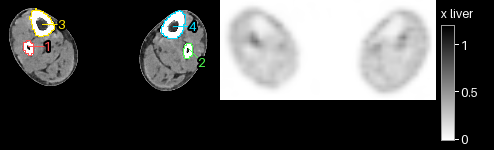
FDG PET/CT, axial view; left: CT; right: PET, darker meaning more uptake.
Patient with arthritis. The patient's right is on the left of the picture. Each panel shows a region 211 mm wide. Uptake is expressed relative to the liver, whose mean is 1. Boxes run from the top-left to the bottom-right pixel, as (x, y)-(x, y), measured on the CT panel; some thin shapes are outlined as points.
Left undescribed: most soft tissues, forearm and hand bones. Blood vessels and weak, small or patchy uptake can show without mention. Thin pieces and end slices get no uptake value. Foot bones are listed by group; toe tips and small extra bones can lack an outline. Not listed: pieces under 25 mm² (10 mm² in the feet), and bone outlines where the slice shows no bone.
The slice passes through the lower legs.
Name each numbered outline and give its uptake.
1: right fibula
2: left fibula
3: right tibia, mean uptake 0.1 times the liver's
4: left tibia, mean uptake 0.1 times the liver's